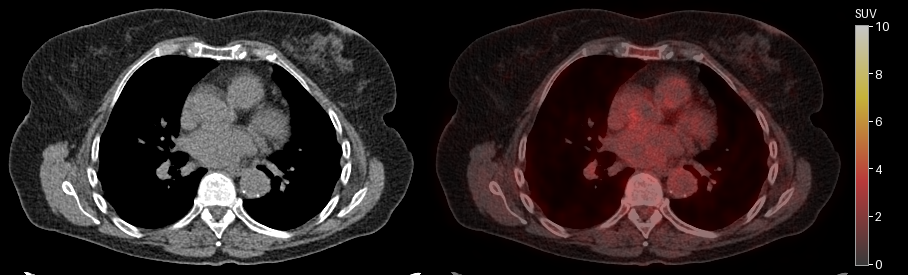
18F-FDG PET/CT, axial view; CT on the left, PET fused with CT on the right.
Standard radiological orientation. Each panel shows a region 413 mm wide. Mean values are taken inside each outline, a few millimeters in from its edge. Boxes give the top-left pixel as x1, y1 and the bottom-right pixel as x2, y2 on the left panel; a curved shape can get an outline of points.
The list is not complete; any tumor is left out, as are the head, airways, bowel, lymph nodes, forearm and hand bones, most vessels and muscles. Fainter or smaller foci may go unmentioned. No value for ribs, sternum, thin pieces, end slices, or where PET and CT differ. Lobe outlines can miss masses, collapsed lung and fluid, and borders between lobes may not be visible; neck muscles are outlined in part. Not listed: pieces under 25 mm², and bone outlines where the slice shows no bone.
Chest.
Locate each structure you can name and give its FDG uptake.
| Structure | Location | Uptake |
|---|---|---|
| left lower lobe | x1=244 y1=154 x2=340 y2=229 | SUVmean 0.8 |
| right lower lobe | x1=99 y1=151 x2=206 y2=227 | SUVmean 0.7 |
| right middle lobe | x1=99 y1=88 x2=184 y2=172 | SUVmean 0.7 |
| left upper lobe | x1=273 y1=67 x2=341 y2=163 | SUVmean 0.5 |
| right upper lobe | x1=122 y1=56 x2=215 y2=96 | SUVmean 0.5 |
| myocardium | x1=250 y1=105 x2=290 y2=144 | SUVmean 1.6 |
| left atrium | x1=193 y1=127 x2=257 y2=166 | SUVmean 1.9 |
| right atrium | x1=181 y1=94 x2=194 y2=124 | - |
| right ventricle | x1=224 y1=71 x2=264 y2=107 | SUVmean 1.6 |
| aorta | x1=193 y1=91 x2=229 y2=124 and x1=241 y1=168 x2=269 y2=198 | SUVmean 1.9 |
| left deep back muscles | x1=224 y1=227 x2=266 y2=249 | SUVmean 0.9 |
| right deep back muscles | x1=173 y1=225 x2=214 y2=247 | SUVmean 1.0 |
| left scapula | x1=340 y1=189 x2=365 y2=215 | - |
| right scapula | x1=62 y1=181 x2=98 y2=222 | - |
| sternum | x1=197 y1=44 x2=235 y2=59 | - |
| vertebrae (parts of two levels) | x1=199 y1=174 x2=235 y2=206 and x1=202 y1=210 x2=210 y2=218 and x1=224 y1=211 x2=234 y2=218 and x1=202 y1=217 x2=232 y2=236 | - |
| right ribs | x1=111 y1=52 x2=157 y2=106 and x1=91 y1=137 x2=98 y2=159 and x1=88 y1=168 x2=97 y2=187 and x1=94 y1=194 x2=106 y2=212 and x1=172 y1=200 x2=201 y2=228 and x1=114 y1=219 x2=143 y2=236 | - |
| left ribs | x1=276 y1=60 x2=309 y2=90 and x1=330 y1=111 x2=341 y2=132 and x1=342 y1=142 x2=349 y2=158 and x1=341 y1=164 x2=349 y2=184 and x1=316 y1=196 x2=337 y2=224 and outline 239,200 243,211 251,219 268,228 291,235 276,236 249,227 234,211 | - |